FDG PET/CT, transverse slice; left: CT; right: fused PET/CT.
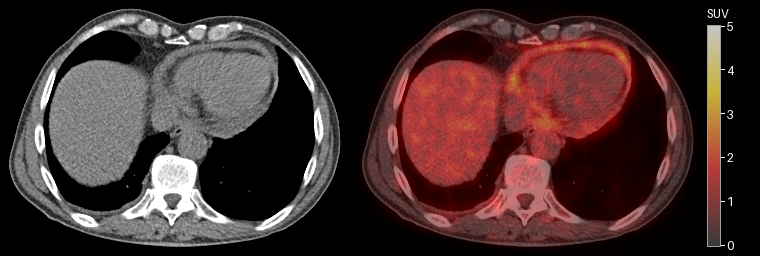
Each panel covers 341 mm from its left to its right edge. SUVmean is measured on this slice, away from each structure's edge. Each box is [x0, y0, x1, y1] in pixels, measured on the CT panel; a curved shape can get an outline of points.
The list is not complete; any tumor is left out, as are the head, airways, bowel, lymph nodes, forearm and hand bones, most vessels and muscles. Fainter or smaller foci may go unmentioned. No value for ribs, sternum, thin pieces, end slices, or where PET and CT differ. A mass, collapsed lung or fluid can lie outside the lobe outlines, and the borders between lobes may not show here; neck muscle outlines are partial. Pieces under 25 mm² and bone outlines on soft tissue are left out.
Level of the lung bases and upper abdomen.
On this slice:
- Liver: [50, 60, 145, 184]; mean SUV 1.6
- Lower lobe of the left lung: [200, 91, 313, 220]; mean SUV 0.4
- Lower lobe of the right lung: outline 47,107 46,132 52,155 77,185 87,189 108,188 108,195 112,185 125,177 141,142 147,137 163,133 168,136 168,143 149,162 148,170 136,184 140,186 136,196 114,208 85,207 69,201 53,178 44,130 and [53, 67, 68, 87]; mean SUV 0.6
- Middle lobe of the right lung: [63, 31, 139, 67]; mean SUV 0.3
- Upper lobe of the left lung: [274, 48, 306, 101]; mean SUV 0.5
- Heart muscle: outline 249,56 270,60 274,68 273,87 265,109 253,123 227,132 209,118 201,96 218,77; mean SUV 1.2
- Right atrium: [152, 79, 186, 109]; mean SUV 1.7
- Left ventricle: [217, 62, 268, 121]; mean SUV 1.1
- Right ventricle: [174, 51, 248, 96]; mean SUV 1.2
- Aorta: [178, 130, 209, 159]; mean SUV 1.3
- IVC: [150, 108, 176, 130]; mean SUV 1.1
- Left paraspinal muscles: [175, 216, 225, 236]; mean SUV 0.7
- Right paraspinal muscles: [123, 214, 166, 235]; mean SUV 0.7
- Sternum: [168, 36, 187, 43]
- Vertebrae (parts of two levels): [147, 156, 196, 210] and [158, 207, 191, 224]
- Right ribs: [93, 28, 97, 33] and [41, 71, 54, 109] and [35, 127, 43, 153] and [41, 168, 59, 198] and outline 149,189 152,197 138,215 129,218 122,217 122,214 136,205 and [73, 214, 97, 226]
- Left ribs: [295, 59, 313, 90] and [314, 110, 322, 143] and [303, 157, 314, 186] and outline 195,190 208,206 229,222 219,222 206,217 192,199 and [255, 207, 290, 229]